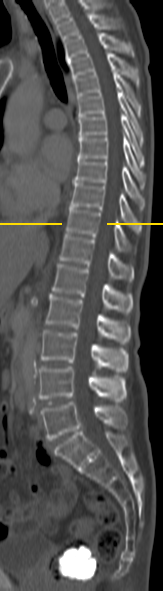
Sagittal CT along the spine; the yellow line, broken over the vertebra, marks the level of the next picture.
The line runs through the body of T11.
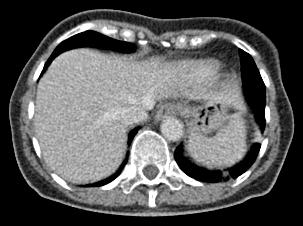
Transverse CT slice, soft-tissue window.
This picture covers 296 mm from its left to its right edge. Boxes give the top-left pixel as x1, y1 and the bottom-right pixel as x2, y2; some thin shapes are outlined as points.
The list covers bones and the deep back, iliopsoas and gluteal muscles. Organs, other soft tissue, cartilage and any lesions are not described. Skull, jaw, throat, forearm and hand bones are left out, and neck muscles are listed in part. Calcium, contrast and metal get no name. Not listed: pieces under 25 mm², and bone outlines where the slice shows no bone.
Structures:
Part of T10: x1=149 y1=191 x2=155 y2=205
T11: x1=121 y1=131 x2=182 y2=193
Left rib 6: x1=233 y1=40 x2=254 y2=53
Left rib 7: x1=260 y1=69 x2=268 y2=84
Left rib 8: x1=266 y1=106 x2=269 y2=121
Left rib 9: x1=261 y1=139 x2=266 y2=155
Left rib 10: x1=235 y1=171 x2=249 y2=184
Left rib 11: x1=170 y1=162 x2=202 y2=185
Right rib 6: x1=59 y1=25 x2=85 y2=39
Right rib 7: x1=33 y1=62 x2=43 y2=79
Right rib 8: x1=29 y1=102 x2=32 y2=116
Right rib 9: x1=33 y1=137 x2=38 y2=155
Right rib 10: x1=52 y1=174 x2=69 y2=188
Right rib 11: x1=101 y1=166 x2=131 y2=189
Left paraspinal muscles: x1=156 y1=186 x2=215 y2=205
Right paraspinal muscles: x1=96 y1=189 x2=146 y2=204